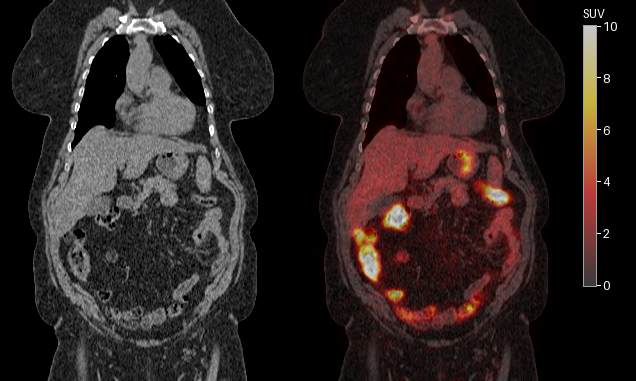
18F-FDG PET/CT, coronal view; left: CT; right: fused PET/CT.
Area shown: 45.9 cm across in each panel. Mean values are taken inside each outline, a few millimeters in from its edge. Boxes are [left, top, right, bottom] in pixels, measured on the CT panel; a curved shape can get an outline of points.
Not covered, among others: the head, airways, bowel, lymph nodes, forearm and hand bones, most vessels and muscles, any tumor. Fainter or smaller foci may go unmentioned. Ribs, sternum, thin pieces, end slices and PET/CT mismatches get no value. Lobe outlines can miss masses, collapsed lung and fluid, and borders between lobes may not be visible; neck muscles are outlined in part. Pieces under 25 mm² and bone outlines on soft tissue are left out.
The plane lies in the middle of the trunk.
Anatomy and uptake:
- Gallbladder: [85, 195, 110, 215]; SUVmean 0.8, well below the liver
- Liver: outline 93,126 104,126 105,130 118,137 131,137 137,133 157,135 175,143 180,143 188,149 165,149 156,153 137,177 123,177 126,163 121,162 115,169 113,189 102,190 95,194 85,206 84,215 76,220 75,224 67,232 63,235 58,235 54,219 55,201 60,191 67,185 73,170 74,146 81,140 84,133; SUVmean 2.1
- Right lower lobe: [72, 133, 82, 145]
- Right middle lobe: [74, 92, 120, 134]; SUVmean 0.3, well below the liver
- Left upper lobe: [154, 36, 204, 104]; SUVmean 0.3, well below the liver
- Right upper lobe: [84, 36, 127, 95]; SUVmean 0.3, well below the liver
- Pancreas: outline 156,175 160,175 172,182 175,186 174,189 166,190 165,192 152,190 141,204 133,209 132,203 142,190 143,180 149,176; SUVmean 1.7, below the liver
- Spleen: [195, 156, 210, 192]; SUVmean 1.6, below the liver
- Stomach: [156, 150, 188, 179]; SUVmean 3.6; within 1 cm of its outline or inside it: peak SUV 7.0 in this picture
- Myocardium: [163, 94, 196, 130]; SUVmean 0.9, below the liver
- Right atrium: [114, 88, 136, 123]; SUVmean 1.1, below the liver
- Left ventricle: [175, 103, 191, 123]; SUVmean 0.9, below the liver
- Right ventricle: [137, 83, 182, 134]; SUVmean 1.2, below the liver
- Aorta: [126, 43, 151, 95]; SUVmean 1.4, below the liver
- Portal and splenic vein: [118, 163, 124, 168]
- Pulmonary artery: [150, 68, 169, 83]; SUVmean 1.2, below the liver
- Right clavicle: [120, 15, 126, 23]
- Sternum: [126, 19, 156, 33]
- Right ribs: [116, 23, 128, 33] and [102, 38, 106, 46] and [89, 56, 92, 63] and [82, 69, 88, 78] and [79, 88, 83, 95] and [74, 103, 78, 112] and [71, 122, 75, 129] and [67, 143, 70, 151] and [64, 163, 68, 170]
- Left ribs: [153, 21, 164, 33] and [172, 36, 178, 42] and [189, 54, 193, 61] and [197, 69, 202, 76] and [203, 90, 207, 97] and [207, 105, 212, 112] and [209, 124, 213, 134] and [216, 148, 218, 155]
There is also increased uptake at [95, 289, 111, 299], [173, 298, 187, 312] and [108, 310, 122, 320] (brightest of these: peak SUV 9.5 in this picture), outside the named organs. Uptake is also increased at [62, 229, 88, 281], [91, 203, 116, 230] and [187, 182, 218, 205] (brightest of these: peak above SUV 10, the top of the scale).